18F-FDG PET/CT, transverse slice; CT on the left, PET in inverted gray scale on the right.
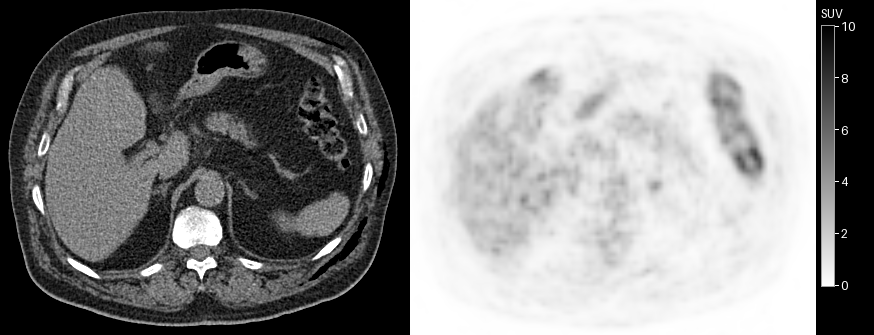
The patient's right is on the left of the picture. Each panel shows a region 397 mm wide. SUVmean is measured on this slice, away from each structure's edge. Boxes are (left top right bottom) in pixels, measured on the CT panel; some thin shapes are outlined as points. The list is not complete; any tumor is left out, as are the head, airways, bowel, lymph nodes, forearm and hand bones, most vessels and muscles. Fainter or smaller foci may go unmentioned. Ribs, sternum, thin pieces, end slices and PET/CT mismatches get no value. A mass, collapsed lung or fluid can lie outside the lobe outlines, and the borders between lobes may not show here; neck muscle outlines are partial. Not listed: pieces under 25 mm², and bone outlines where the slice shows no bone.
The slice passes through the abdomen.
Left adrenal gland at (238 179 256 198). Right adrenal gland: (152 182 170 196). Liver, (44 67 188 261) and (155 43 162 47), SUVmean 2.2. Pancreas (204 111 254 146): SUVmean 2.1. Spleen at (278 193 348 235). The stomach is at (175 40 265 104), SUVmean 0.8; in or next to it: peak SUV 4.2 in this picture. The aorta is at (195 177 223 206), SUVmean 2.2. Inferior vena cava (158 162 180 178): SUVmean 2.0. Portal and splenic vein at (135 140 162 163) and (278 168 296 179). Left deep back muscles (208 267 290 303): SUVmean 0.7. Right deep back muscles, (118 271 194 306), SUVmean 0.8. Vertebra (172 217 222 247) and (188 257 216 278): SUVmean 1.9. Right ribs at (38 133 50 153) and (34 185 42 210) and (67 257 97 276) and (141 264 161 275). Left ribs: (357 114 365 132) and (365 164 371 189) and (314 237 340 258) and (241 259 262 267).
There is also increased uptake at (324 142 352 174), (302 81 326 112), (325 123 336 131) and (319 82 326 89) (highest among them: peak SUV 7.7 in this picture), outside the named organs. Uptake is also increased at (124 73 134 80) (peak SUV 4.9 in this picture).